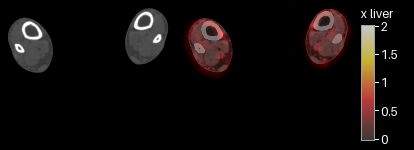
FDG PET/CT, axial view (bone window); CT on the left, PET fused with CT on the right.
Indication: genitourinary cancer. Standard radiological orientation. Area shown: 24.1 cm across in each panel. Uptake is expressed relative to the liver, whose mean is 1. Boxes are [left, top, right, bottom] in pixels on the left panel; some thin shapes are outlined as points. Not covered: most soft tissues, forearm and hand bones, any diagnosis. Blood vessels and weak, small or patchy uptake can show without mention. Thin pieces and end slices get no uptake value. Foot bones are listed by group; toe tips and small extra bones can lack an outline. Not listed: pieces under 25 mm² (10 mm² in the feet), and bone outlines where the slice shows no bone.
Lower legs.
Left fibula at [153, 34, 161, 43]. Right fibula at [15, 43, 24, 53]. Left tibia, [133, 11, 153, 30], mean uptake 0.1 times the liver's. Right tibia, [21, 21, 42, 40], mean uptake 0.2 times the liver's.